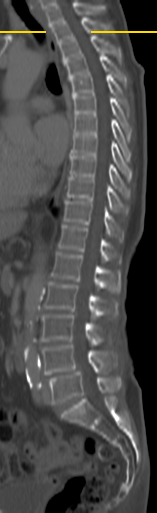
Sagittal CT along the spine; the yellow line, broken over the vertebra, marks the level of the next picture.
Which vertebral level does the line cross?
The slice is at T2.
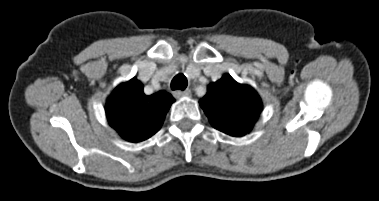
CT, axial slice, soft-tissue window.
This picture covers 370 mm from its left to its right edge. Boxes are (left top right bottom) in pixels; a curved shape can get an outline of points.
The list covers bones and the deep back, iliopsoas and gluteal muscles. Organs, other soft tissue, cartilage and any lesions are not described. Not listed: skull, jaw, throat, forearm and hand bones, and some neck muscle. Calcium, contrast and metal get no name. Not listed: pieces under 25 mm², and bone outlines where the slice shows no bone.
[{"structure": "T2", "location": "(171 97 199 120) and (173 128 202 160)"}, {"structure": "part of T3", "location": "(157 134 170 145) and (203 134 215 142) and (170 126 179 133)"}, {"structure": "left rib 1", "location": "(229 62 252 87)"}, {"structure": "left rib 2", "location": "(262 106 272 122)"}, {"structure": "left rib 3", "location": "(216 132 261 143)"}, {"structure": "right rib 1", "location": "(114 64 136 85)"}, {"structure": "right rib 2", "location": "(94 103 105 125)"}, {"structure": "right rib 3", "location": "(116 137 156 150)"}, {"structure": "left clavicle", "location": "(193 44 223 61)"}, {"structure": "right clavicle", "location": "(146 41 172 58)"}, {"structure": "left humerus", "location": "(302 79 332 111)"}, {"structure": "left scapula", "location": "(285 102 322 131) and (305 130 320 154)"}, {"structure": "right scapula", "location": "outline 54,115 68,120 79,145 97,148 126,164 94,153 81,158 83,172 75,171 77,153 67,133 51,123"}, {"structure": "left paraspinal muscles", "location": "(193 138 215 157)"}, {"structure": "right paraspinal muscles", "location": "(157 140 182 159)"}]